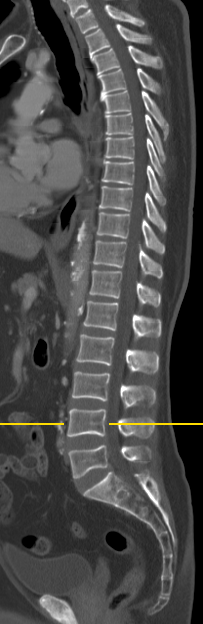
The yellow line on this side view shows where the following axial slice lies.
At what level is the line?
The slice is at L4.
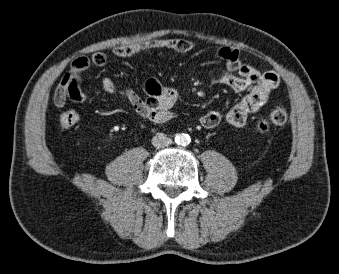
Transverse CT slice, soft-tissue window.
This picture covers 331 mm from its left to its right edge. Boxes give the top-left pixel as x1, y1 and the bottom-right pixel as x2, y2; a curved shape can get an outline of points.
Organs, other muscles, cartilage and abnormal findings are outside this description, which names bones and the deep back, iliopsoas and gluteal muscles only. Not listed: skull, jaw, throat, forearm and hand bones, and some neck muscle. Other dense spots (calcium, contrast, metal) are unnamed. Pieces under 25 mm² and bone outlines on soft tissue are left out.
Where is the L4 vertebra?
Outline 168,149 182,150 193,156 198,184 207,192 205,197 179,199 173,210 173,235 166,234 168,210 163,198 139,188 148,178 154,156.
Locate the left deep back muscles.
At x1=177 y1=201 x2=242 y2=246.
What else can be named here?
Right psoas: x1=108 y1=149 x2=145 y2=183
Left psoas: x1=202 y1=152 x2=235 y2=191
Right deep back muscles: x1=105 y1=196 x2=165 y2=245